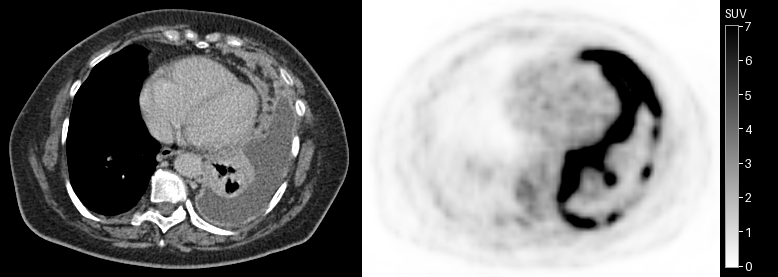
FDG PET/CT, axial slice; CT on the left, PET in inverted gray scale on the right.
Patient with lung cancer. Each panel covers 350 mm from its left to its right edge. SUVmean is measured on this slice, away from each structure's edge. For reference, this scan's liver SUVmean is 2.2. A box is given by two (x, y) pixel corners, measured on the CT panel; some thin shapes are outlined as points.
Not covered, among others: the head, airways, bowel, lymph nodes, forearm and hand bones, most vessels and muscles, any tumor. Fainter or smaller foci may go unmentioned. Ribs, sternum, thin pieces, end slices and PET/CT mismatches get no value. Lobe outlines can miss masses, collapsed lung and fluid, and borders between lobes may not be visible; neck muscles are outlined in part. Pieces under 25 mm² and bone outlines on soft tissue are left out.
The slice passes through the chest.
Lower lobe of the left lung at (226, 178)-(238, 192). The lower lobe of the right lung is at (66, 117)-(159, 214), mean SUV 0.8, well below the liver. Middle lobe of the right lung, (68, 46)-(145, 131), mean SUV 0.4, well below the liver. Heart muscle outline (236, 82) (250, 85) (258, 92) (259, 110) (255, 124) (244, 141) (230, 147) (213, 147) (209, 143) (232, 135) (245, 124) (253, 107) (253, 97) (245, 90) (229, 91) (197, 110) (190, 121) (189, 106) (214, 86): mean SUV 3.5, above the liver. The left atrium is at (182, 123)-(208, 144), mean SUV 2.2, similar to the liver. Right atrium, (139, 75)-(185, 139), mean SUV 1.6, below the liver. Left ventricle, (191, 91)-(252, 142), mean SUV 2.3, similar to the liver. Right ventricle (163, 57)-(239, 110): mean SUV 1.9, similar to the liver. Aorta (174, 152)-(201, 177): mean SUV 2.5, similar to the liver. IVC: (157, 132)-(173, 142). Left paraspinal muscles (168, 225)-(210, 245): mean SUV 1.6. The right paraspinal muscles are at (116, 223)-(156, 242), mean SUV 1.1. Vertebrae (parts of two levels), (151, 171)-(185, 203) and (174, 208)-(183, 215) and (132, 211)-(185, 232), mean SUV 3.1. Right ribs at (91, 52)-(107, 65) and (71, 82)-(79, 96) and (62, 118)-(67, 144) and (68, 183)-(99, 221). Left ribs at (280, 69)-(292, 84) and (296, 102)-(304, 114) and (293, 137)-(298, 156) and (265, 183)-(285, 213) and outline (187, 200) (202, 220) (215, 227) (228, 230) (230, 233) (219, 234) (194, 224) (185, 207).
An area of increased uptake lies in the chest, left of the midline, covering (189, 47)-(301, 230); peak above the display maximum of SUV 7. Focal uptake in the chest, left of the midline, at (277, 161)-(291, 183): peak above the display maximum of SUV 7. There is a focus of increased uptake in the chest, near the midline, next to the spine (SUV up to 3.8 here), at (165, 202)-(174, 215). Focal uptake in the chest, left of the midline, next to the spine and the aorta, at (178, 178)-(185, 183): SUV up to 3.1 here. Uptake next to a vertebra can come from degenerative change or muscle, though infection, inflammation or a tumor can look alike.